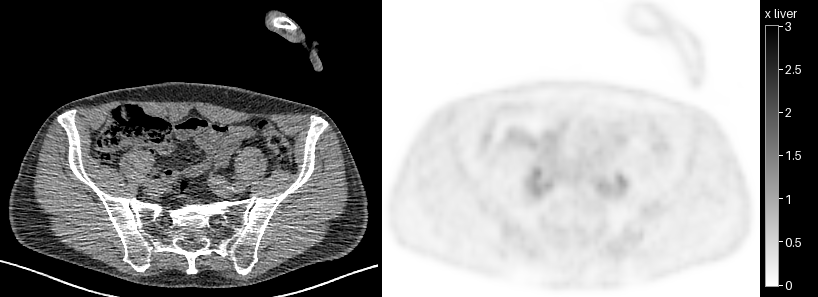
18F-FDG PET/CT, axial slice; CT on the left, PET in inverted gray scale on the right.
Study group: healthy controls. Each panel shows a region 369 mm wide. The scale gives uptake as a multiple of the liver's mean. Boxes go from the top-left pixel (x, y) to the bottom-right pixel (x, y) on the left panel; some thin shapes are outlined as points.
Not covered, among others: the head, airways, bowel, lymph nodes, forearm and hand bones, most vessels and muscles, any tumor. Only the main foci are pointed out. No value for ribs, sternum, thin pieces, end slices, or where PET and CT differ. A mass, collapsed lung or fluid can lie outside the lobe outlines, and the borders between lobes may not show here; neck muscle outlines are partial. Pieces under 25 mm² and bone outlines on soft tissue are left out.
Pelvis.
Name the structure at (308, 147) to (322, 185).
Left gluteus minimus.
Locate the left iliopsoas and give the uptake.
At (235, 130) to (305, 194); mean uptake 0.2 times the liver's.
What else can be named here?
Left deep back muscles: (200, 257) to (228, 273); mean uptake 0.2 times the liver's
Right iliopsoas: (81, 138) to (153, 194); mean uptake 0.2 times the liver's
Right gluteus maximus: outline (51, 220) (68, 223) (95, 240) (110, 244) (122, 260) (122, 268) (64, 242) (52, 231); mean uptake 0.2 times the liver's
Left gluteus medius: outline (329, 143) (337, 147) (342, 161) (344, 197) (339, 208) (330, 216) (301, 223) (277, 239) (264, 243) (264, 234) (275, 215) (321, 173); mean uptake 0.2 times the liver's
Right iliac vein: (146, 180) to (160, 194)
Left iliac vein: (209, 175) to (245, 196); mean uptake 0.8 times the liver's
Right iliac artery: (144, 177) to (151, 183)
Right gluteus medius: outline (44, 146) (53, 147) (65, 179) (90, 198) (110, 221) (116, 240) (97, 236) (85, 226) (58, 216) (41, 205) (35, 193) (35, 174); mean uptake 0.2 times the liver's
Sacrum: (132, 200) to (251, 273); mean uptake 0.3 times the liver's
Right gluteus minimus: outline (58, 129) (62, 130) (65, 138) (66, 159) (83, 186) (67, 179) (61, 168) (57, 148)
Right ilium: outline (72, 109) (86, 173) (109, 194) (131, 201) (128, 206) (137, 231) (150, 249) (150, 265) (143, 271) (135, 270) (123, 259) (123, 241) (103, 201) (90, 186) (78, 179) (69, 163) (69, 137) (58, 117); mean uptake 0.3 times the liver's
Right deep back muscles: (154, 254) to (185, 270); mean uptake 0.2 times the liver's
Left gluteus maximus: outline (315, 227) (324, 229) (316, 243) (267, 270) (258, 268) (261, 257) (271, 247); mean uptake 0.2 times the liver's
Left ilium: outline (312, 115) (327, 121) (327, 126) (314, 143) (310, 176) (277, 204) (257, 244) (256, 262) (248, 273) (238, 273) (231, 254) (248, 222) (249, 212) (257, 198) (279, 194) (301, 173); mean uptake 0.4 times the liver's